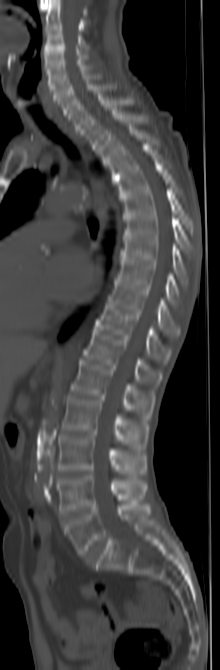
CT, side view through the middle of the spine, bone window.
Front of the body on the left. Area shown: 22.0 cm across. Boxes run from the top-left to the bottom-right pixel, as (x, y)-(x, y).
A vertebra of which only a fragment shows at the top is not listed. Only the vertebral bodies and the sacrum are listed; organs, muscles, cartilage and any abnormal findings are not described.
Vertebral levels from the top down:
- C2: (46, 0)-(61, 34) (only partly shown)
- C3: (47, 35)-(63, 49)
- C4: (44, 50)-(63, 64)
- C5: (48, 65)-(66, 80)
- C6: (54, 80)-(69, 95)
- C7: (60, 94)-(76, 110)
- T1: (71, 108)-(88, 125)
- T2: (85, 123)-(104, 141)
- T3: (98, 138)-(120, 160)
- T4: (109, 154)-(135, 174)
- T5: (117, 170)-(146, 194)
- T6: (124, 194)-(155, 214)
- T7: (126, 215)-(157, 234)
- T8: (122, 238)-(158, 259)
- T9: (121, 260)-(155, 284)
- T10: (109, 285)-(146, 310)
- T11: (98, 308)-(137, 335)
- T12: (87, 335)-(125, 364)
- L1: (74, 365)-(111, 394)
- L2: (63, 400)-(101, 429)
- L3: (59, 440)-(94, 469)
- L4: (57, 475)-(95, 509)
- L5: (68, 515)-(103, 550)
- Sacrum and coccyx: (95, 525)-(200, 659)